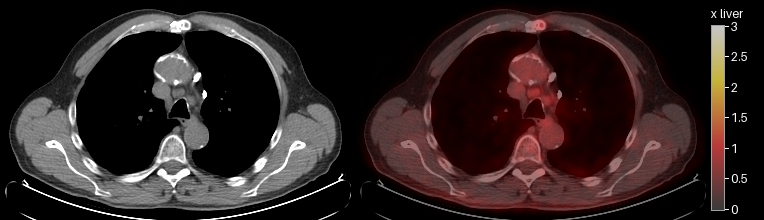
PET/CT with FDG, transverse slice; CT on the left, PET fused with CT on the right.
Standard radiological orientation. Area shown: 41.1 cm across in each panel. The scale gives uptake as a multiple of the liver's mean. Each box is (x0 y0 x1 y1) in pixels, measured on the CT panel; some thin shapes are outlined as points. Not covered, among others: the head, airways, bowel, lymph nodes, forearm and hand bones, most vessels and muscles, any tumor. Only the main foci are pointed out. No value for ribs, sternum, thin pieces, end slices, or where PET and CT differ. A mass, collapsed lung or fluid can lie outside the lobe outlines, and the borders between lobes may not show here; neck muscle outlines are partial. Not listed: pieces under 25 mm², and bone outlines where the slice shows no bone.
The slice passes through the chest.
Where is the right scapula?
Outline 52,140 57,141 62,146 70,165 75,170 89,178 100,189 108,192 109,194 97,194 95,192 94,185 87,178 71,169 64,154 59,149 55,147 49,147 46,144 47,142.
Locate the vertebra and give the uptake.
At (159 135 185 162) and (157 170 189 185); about 0.7 x liver.
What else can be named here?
Left paraspinal muscles: (178 178 205 196); about 0.3 x liver
Sternum: (171 20 190 32)
Left ribs: outline 232,30 252,42 263,52 273,67 279,86 264,57 249,44 229,36 228,34 and (271 129 280 147) and (254 158 265 172) and (227 177 243 185)
Right paraspinal muscles: (142 178 169 197); about 0.3 x liver
Aorta: (156 55 190 81) and (185 120 209 149); about 0.7 x liver
Upper lobe of the right lung: (77 32 181 170); about 0.2 x liver
Left scapula: outline 295,141 300,141 304,143 304,146 294,149 289,154 285,165 280,170 264,179 258,186 255,194 245,195 245,192 254,188 264,178 278,169 284,163 290,146
Upper lobe of the left lung: (186 32 278 159); about 0.2 x liver
Lower lobe of the right lung: outline 158,143 152,159 143,168 126,173 110,170 150,150
Right ribs: (112 32 128 44) and (70 105 75 124) and (72 135 81 148) and (84 159 99 173) and outline 157,159 159,161 158,167 144,178 135,181 120,180 122,177 141,173 151,168
Lower lobe of the left lung: (192 128 253 177); about 0.3 x liver